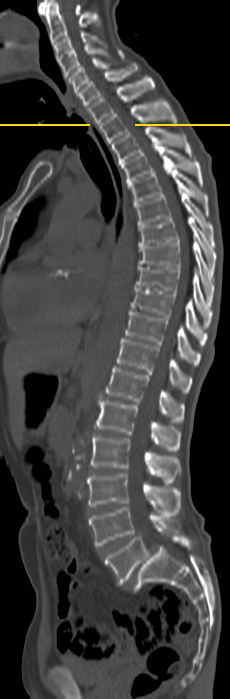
Sagittal CT along the spine; the yellow line, broken over the vertebra, marks the level of the next picture.
Level: T1.
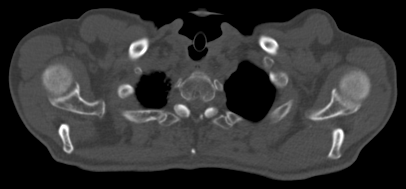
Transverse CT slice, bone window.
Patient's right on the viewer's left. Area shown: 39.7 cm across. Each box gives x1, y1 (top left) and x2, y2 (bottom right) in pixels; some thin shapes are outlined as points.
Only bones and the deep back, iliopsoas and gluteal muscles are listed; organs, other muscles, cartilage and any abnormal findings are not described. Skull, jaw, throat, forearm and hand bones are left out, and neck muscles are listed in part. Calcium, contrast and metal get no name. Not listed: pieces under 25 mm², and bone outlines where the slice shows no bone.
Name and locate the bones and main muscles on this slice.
The T1 vertebra is at x1=179 y1=76 x2=214 y2=101 and x1=175 y1=105 x2=189 y2=117 and x1=205 y1=112 x2=217 y2=117. Part of T2: x1=159 y1=112 x2=178 y2=126 and x1=213 y1=115 x2=229 y2=127 and x1=178 y1=104 x2=189 y2=111 and x1=205 y1=107 x2=215 y2=112. The left clavicle is at x1=258 y1=34 x2=277 y2=55. The right clavicle is at x1=129 y1=36 x2=150 y2=59. The left humerus is at x1=337 y1=70 x2=370 y2=104. Right humerus at x1=42 y1=64 x2=75 y2=94. Left scapula at outline 336,87 360,106 335,120 344,137 339,156 332,159 328,157 331,146 328,124 316,123 308,116 330,101. The right scapula is at x1=47 y1=82 x2=105 y2=115 and x1=58 y1=123 x2=73 y2=153. Left deep back muscles: x1=201 y1=125 x2=232 y2=151. Right deep back muscles: x1=159 y1=122 x2=191 y2=149. Right ribs at x1=133 y1=67 x2=143 y2=76 and x1=176 y1=78 x2=182 y2=85 and x1=118 y1=84 x2=134 y2=98 and x1=122 y1=110 x2=164 y2=121. Left ribs at x1=265 y1=58 x2=272 y2=64 and x1=270 y1=73 x2=288 y2=87 and x1=214 y1=78 x2=223 y2=90 and x1=268 y1=101 x2=291 y2=121 and x1=227 y1=111 x2=243 y2=123.